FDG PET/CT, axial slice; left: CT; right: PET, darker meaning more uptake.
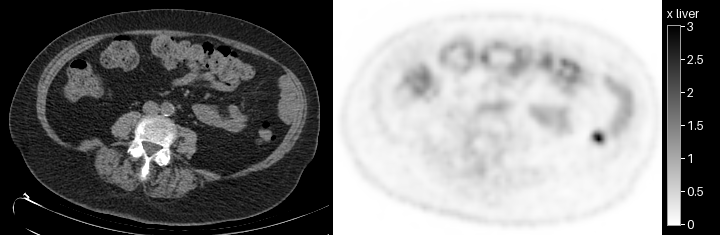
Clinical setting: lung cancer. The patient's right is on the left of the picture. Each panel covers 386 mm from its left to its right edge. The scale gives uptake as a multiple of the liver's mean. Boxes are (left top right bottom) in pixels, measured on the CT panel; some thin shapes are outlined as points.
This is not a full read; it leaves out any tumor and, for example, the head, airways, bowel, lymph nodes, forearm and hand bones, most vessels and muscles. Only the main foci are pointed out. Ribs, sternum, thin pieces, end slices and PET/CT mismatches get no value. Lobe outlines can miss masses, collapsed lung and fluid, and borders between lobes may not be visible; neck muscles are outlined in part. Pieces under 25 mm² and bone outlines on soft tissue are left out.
Abdominal level.
Outlined structures:
Aorta: (161 102 174 114)
IVC: (143 101 159 114)
Left paraspinal muscles: (149 166 194 197); about 0.3 x liver
Right paraspinal muscles: (95 151 138 188); about 0.4 x liver
Left psoas muscle: (179 128 195 155); about 0.3 x liver
Right psoas muscle: (112 112 138 138); about 0.4 x liver
Vertebrae (parts of two levels): (128 120 170 163) and (133 151 141 157) and (155 156 164 165) and (141 157 150 178)
There is increased uptake outside the named organs at (262 134 268 141) (peak above the display maximum of 3 x liver).